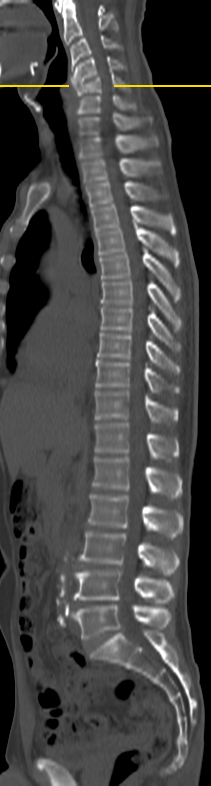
Sagittal CT along the spine; the yellow line, broken over the vertebra, marks the level of the next picture.
The slice is at C5.
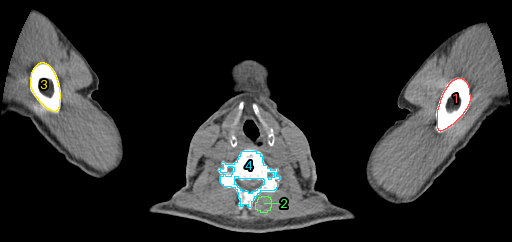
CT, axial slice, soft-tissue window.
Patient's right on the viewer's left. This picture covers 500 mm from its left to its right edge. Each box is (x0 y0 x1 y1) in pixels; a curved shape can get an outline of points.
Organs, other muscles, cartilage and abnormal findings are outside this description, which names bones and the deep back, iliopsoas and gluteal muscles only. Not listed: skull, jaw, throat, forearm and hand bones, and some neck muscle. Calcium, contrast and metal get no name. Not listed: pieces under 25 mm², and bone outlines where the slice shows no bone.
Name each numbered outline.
1: left humerus
2: left deep back muscles (part)
3: right humerus
4: C5 vertebra
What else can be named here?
Right deep back muscles (part): (221 199 228 204)